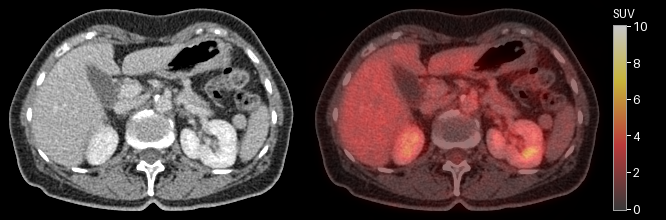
FDG PET/CT, axial view; left: CT; right: fused PET/CT.
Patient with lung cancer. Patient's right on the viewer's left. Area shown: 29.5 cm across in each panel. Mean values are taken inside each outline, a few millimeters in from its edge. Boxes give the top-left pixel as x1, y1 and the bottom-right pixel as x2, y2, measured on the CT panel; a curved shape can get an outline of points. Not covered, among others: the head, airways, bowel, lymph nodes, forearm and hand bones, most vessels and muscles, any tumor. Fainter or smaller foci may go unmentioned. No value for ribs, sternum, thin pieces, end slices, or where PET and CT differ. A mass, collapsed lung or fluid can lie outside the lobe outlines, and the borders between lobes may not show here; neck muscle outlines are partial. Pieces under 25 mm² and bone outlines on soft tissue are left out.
Abdomen.
Anatomy and uptake:
- Left adrenal: x1=180 y1=109 x2=188 y2=116
- Gallbladder: x1=86 y1=64 x2=111 y2=99; mean SUV 1.3, below the liver
- Left kidney: x1=180 y1=120 x2=236 y2=166; mean SUV 3.5, above the liver
- Right kidney: x1=86 y1=124 x2=117 y2=163; mean SUV 4.0, above the liver
- Liver: x1=32 y1=43 x2=184 y2=166; mean SUV 2.8
- Pancreas: x1=178 y1=80 x2=210 y2=114; mean SUV 2.4, similar to the liver
- Spleen: x1=240 y1=106 x2=268 y2=160; mean SUV 1.6, below the liver
- Stomach with its contents: x1=161 y1=38 x2=230 y2=76; mean SUV 0.9, well below the liver
- Aorta: x1=154 y1=97 x2=171 y2=111; mean SUV 2.6, similar to the liver
- IVC: x1=114 y1=98 x2=137 y2=113
- Portal or splenic vein: x1=120 y1=83 x2=140 y2=96 and x1=181 y1=101 x2=200 y2=113
- Left paraspinal muscles: x1=158 y1=167 x2=220 y2=197; mean SUV 0.9
- Right paraspinal muscles: x1=78 y1=171 x2=144 y2=197; mean SUV 0.8
- Left psoas muscle: x1=172 y1=143 x2=177 y2=151
- Right psoas muscle: x1=123 y1=146 x2=127 y2=153
- Vertebrae (parts of two levels): x1=134 y1=110 x2=153 y2=117 and x1=129 y1=135 x2=173 y2=148 and x1=137 y1=161 x2=164 y2=194
- Right ribs: x1=57 y1=44 x2=67 y2=54 and x1=37 y1=72 x2=43 y2=83 and x1=28 y1=107 x2=31 y2=119 and x1=38 y1=149 x2=47 y2=160 and x1=72 y1=167 x2=85 y2=171
- Left ribs: x1=248 y1=50 x2=257 y2=62 and x1=265 y1=80 x2=270 y2=91 and x1=272 y1=110 x2=276 y2=122 and x1=260 y1=146 x2=267 y2=156 and x1=214 y1=171 x2=230 y2=173
On PET there is increased uptake at x1=216 y1=147 x2=231 y2=158, in or next to the left kidney (SUV up to 5.8 here). On PET there is increased uptake at x1=98 y1=145 x2=104 y2=154 and x1=106 y1=137 x2=111 y2=143, in or next to the right kidney (highest among them: SUV up to 4.8 here).